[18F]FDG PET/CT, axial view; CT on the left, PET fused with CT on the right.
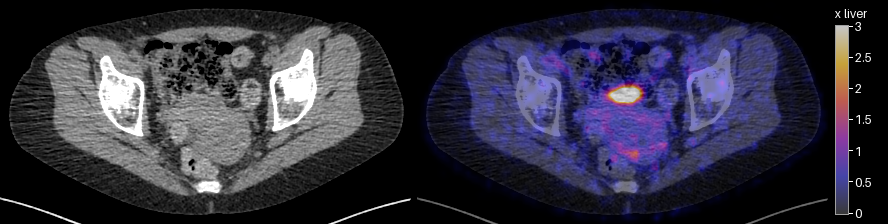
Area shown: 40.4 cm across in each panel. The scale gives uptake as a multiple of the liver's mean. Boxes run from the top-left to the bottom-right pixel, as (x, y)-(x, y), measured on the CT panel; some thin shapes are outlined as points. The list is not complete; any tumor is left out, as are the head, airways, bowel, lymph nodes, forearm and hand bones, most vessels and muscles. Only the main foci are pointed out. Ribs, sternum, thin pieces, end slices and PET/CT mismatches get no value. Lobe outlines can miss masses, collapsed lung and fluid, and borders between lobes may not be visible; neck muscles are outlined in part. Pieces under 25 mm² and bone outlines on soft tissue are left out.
Pelvis.
Left external iliac or femoral artery at (270, 46)-(279, 54). Right external iliac or femoral artery at (130, 49)-(139, 57). Left external iliac or femoral vein: (263, 52)-(272, 65). Right external iliac or femoral vein at (138, 56)-(146, 68). The left gluteus maximus is at outline (355, 103) (359, 107) (359, 123) (346, 136) (310, 152) (254, 185) (238, 186) (238, 178) (247, 167) (289, 141) (334, 120), about 0.2 x liver. The right gluteus maximus is at outline (58, 107) (81, 126) (165, 167) (180, 181) (182, 191) (170, 191) (140, 179) (64, 139) (55, 123), about 0.3 x liver. The left gluteus medius is at (318, 49)-(357, 120), about 0.3 x liver. The right gluteus medius is at (47, 60)-(92, 125), about 0.3 x liver. Left gluteus minimus outline (327, 49) (334, 53) (331, 86) (319, 111) (307, 117) (317, 92): about 0.3 x liver. Right gluteus minimus, outline (80, 61) (85, 64) (106, 120) (93, 111) (86, 95) (76, 83) (75, 69), about 0.3 x liver. Left iliopsoas muscle, (272, 32)-(317, 68), about 0.4 x liver. Right iliopsoas muscle, (92, 41)-(140, 75), about 0.5 x liver. Left iliac bone and acetabulum, (270, 49)-(316, 131), about 0.4 x liver. Right iliac bone and acetabulum (98, 56)-(143, 136): about 0.4 x liver. Coccyx or lowest sacrum at (197, 181)-(220, 192).
Further areas of uptake in the abdomen or pelvis: (191, 86)-(224, 102); peak above the display maximum of 3 x liver.